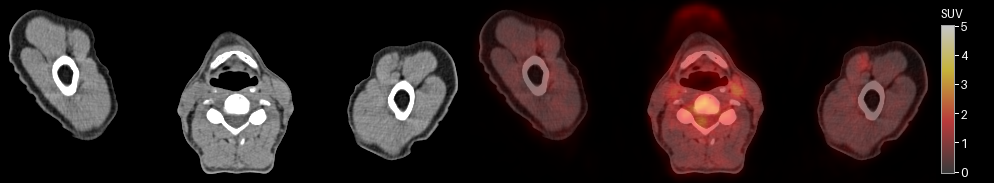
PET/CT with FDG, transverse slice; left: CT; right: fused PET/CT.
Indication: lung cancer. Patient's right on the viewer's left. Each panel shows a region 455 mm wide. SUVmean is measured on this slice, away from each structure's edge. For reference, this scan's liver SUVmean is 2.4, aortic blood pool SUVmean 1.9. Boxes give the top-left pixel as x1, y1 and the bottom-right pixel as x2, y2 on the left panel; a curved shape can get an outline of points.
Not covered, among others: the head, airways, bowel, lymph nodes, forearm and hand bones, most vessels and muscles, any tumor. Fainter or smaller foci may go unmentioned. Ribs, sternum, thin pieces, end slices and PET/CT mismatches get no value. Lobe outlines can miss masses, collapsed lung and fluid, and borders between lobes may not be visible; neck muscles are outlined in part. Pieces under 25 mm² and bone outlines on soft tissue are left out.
The slice passes through the middle of the neck.
| Structure | Location | Uptake |
|---|---|---|
| left humerus | x1=388 y1=81 x2=413 y2=120 | SUVmean about 0.4 |
| right humerus | x1=53 y1=55 x2=78 y2=96 | SUVmean about 0.4 |
| cervical vertebrae (parts of two levels) | x1=224 y1=94 x2=248 y2=113 and x1=260 y1=100 x2=270 y2=105 and x1=207 y1=109 x2=246 y2=133 and x1=251 y1=109 x2=265 y2=122 | SUVmean about 2.4 |